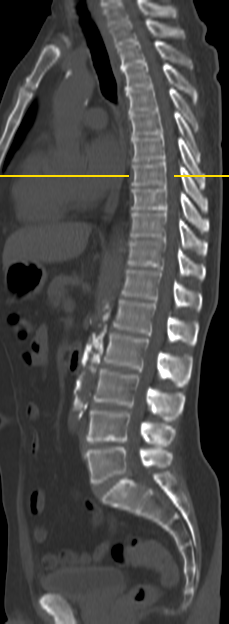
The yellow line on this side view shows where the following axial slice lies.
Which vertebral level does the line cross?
The slice is at T8.
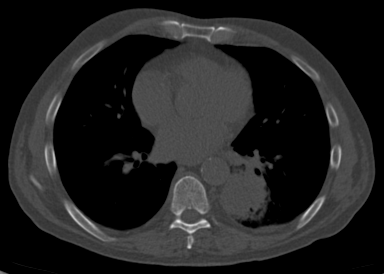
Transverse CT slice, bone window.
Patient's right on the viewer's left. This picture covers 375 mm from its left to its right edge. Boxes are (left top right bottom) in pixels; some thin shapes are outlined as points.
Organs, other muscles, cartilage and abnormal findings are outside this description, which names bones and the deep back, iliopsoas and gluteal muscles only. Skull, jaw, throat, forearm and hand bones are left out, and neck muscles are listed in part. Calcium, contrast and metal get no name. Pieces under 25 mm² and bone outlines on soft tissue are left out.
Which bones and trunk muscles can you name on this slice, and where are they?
The part of T7 is at (188 236 193 247). T8 vertebra: (169 175 210 233). Left 5th rib: (294 57 319 81). Left 6th rib: (326 105 337 127). Left 7th rib at (331 146 340 170). The left 8th rib is at (295 197 324 230). Right 5th rib: (72 43 102 68). Right 6th rib: (46 95 60 124). The right 7th rib is at (44 145 56 176). Right 8th rib at outline 66,202 73,205 107,237 114,239 103,241 81,227 67,211. Sternum: (178 23 214 40). Right scapula at (31 177 40 187). Left deep back muscles: (195 231 242 251). Right deep back muscles at (141 231 185 253).